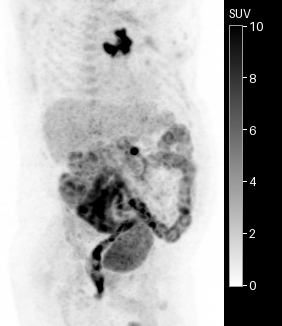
MIP of an FDG PET scan, right anterior oblique view, rotated 45°, from the shoulders to the upper thighs; darker means more uptake.
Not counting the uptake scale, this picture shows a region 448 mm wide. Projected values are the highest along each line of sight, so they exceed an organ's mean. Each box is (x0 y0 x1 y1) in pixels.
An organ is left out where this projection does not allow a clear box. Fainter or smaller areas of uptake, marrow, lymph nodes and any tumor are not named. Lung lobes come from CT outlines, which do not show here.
| Structure | Location | Uptake |
|---|---|---|
| liver | (41 97 168 168) | projected value about SUV 2.7 |
| right kidney | (62 146 106 194) | peak SUV 7.2 in this picture |
| left kidney | (116 143 157 191) | peak SUV 7.1 in this picture |
| urinary bladder | (91 206 168 284) | peak over SUV 10, where the scale ends |
An area of increased uptake lies over the aorta, covering (101 26 135 59); peak over SUV 10, where the scale ends. A focus of increased uptake lies in the chest, left of the midline, at (145 37 154 45); peak SUV 3.6 in this picture. Focal uptake in the chest, left of the midline, at (121 14 138 23): peak SUV 3.5 in this picture.
Further increased uptake at (175 158 195 207), (156 130 179 161) and (177 154 185 160) (brightest of these: peak SUV 7.1 in this picture) lies outside the named organs, though on this projection it may overlap them. There is also increased uptake at (58 136 147 234), (163 203 191 242) and (86 247 105 299) on this projection (brightest of these: peak over SUV 10, where the scale ends).